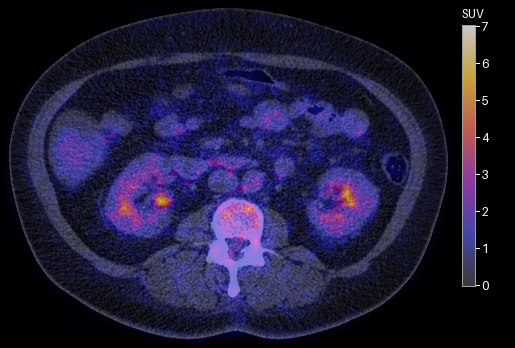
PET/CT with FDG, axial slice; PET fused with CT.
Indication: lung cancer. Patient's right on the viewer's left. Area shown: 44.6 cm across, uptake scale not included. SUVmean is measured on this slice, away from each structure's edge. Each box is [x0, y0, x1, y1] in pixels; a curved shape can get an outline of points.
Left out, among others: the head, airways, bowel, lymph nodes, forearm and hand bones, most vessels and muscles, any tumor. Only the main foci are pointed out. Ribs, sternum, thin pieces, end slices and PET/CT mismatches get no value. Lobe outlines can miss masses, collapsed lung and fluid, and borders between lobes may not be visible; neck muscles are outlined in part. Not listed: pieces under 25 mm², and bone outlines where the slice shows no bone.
Abdomen.
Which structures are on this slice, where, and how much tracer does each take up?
| Structure | Location | Uptake |
|---|---|---|
| left kidney | [307, 167, 379, 235] | SUVmean 2.2 |
| right kidney | [106, 153, 171, 237] | SUVmean 2.2 |
| liver | [49, 110, 105, 185] | SUVmean 1.4 |
| aorta | [241, 170, 263, 192] | SUVmean 1.9 |
| inferior vena cava | [209, 170, 237, 191] | SUVmean 1.2 |
| left deep back muscles | [243, 258, 317, 308] | SUVmean 0.7 |
| right deep back muscles | [149, 253, 225, 306] | SUVmean 0.7 |
| left psoas | [264, 209, 286, 245] | SUVmean 0.8 |
| right psoas | [176, 207, 209, 242] | SUVmean 0.9 |
| vertebrae (parts of two levels) | [207, 200, 277, 265] and outline 223,252 235,264 235,282 238,291 234,296 229,294 232,273 223,263 213,262 216,255 and [239, 253, 255, 265] | SUVmean 2.6 |
On PET there is increased uptake at [342, 187, 354, 206], in or next to the left kidney (peak SUV 5.6 in this picture). Increased uptake in or close to the right kidney lies at [121, 204, 130, 212] and [156, 195, 168, 206]; highest among them: peak SUV 6.0 in this picture.